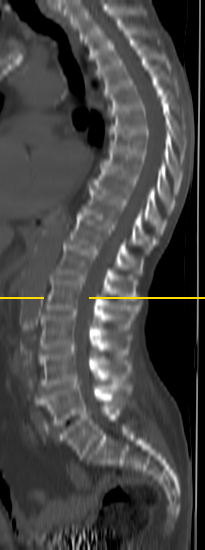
The yellow line on this side view shows where the following axial slice lies.
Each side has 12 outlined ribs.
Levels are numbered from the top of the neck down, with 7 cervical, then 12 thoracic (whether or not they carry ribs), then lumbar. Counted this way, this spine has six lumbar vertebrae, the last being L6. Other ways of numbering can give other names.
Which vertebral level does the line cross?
Level: L2.
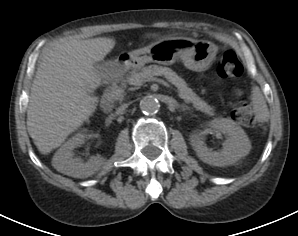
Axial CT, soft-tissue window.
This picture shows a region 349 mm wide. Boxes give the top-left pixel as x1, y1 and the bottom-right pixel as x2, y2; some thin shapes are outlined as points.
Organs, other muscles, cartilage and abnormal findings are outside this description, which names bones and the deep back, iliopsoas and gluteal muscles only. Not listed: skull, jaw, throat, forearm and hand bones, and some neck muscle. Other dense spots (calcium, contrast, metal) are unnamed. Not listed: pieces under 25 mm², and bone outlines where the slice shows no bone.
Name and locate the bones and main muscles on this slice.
Part of L1 at x1=146 y1=179 x2=161 y2=198 and x1=157 y1=163 x2=164 y2=171 and x1=141 y1=164 x2=146 y2=173. The L2 vertebra is at x1=115 y1=119 x2=174 y2=173. The left deep back muscles are at x1=163 y1=167 x2=217 y2=206. The right deep back muscles are at x1=86 y1=171 x2=144 y2=207. Left psoas at x1=172 y1=130 x2=185 y2=155. Right psoas: x1=116 y1=131 x2=130 y2=156. Right ribs: x1=19 y1=102 x2=26 y2=109 and x1=29 y1=151 x2=40 y2=166 and x1=80 y1=181 x2=95 y2=185. Left ribs: x1=262 y1=143 x2=271 y2=160 and x1=213 y1=179 x2=233 y2=183.